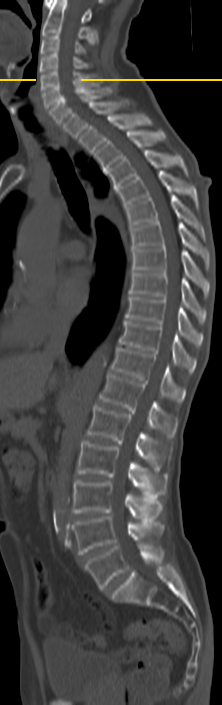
The yellow line on this side view shows where the following axial slice lies.
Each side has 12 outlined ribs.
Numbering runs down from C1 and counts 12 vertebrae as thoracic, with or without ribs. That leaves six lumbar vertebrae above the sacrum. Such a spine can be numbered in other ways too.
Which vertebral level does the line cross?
The slice is at C5.
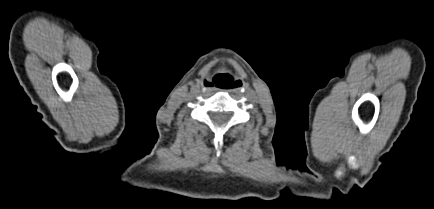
CT, axial slice, soft-tissue window.
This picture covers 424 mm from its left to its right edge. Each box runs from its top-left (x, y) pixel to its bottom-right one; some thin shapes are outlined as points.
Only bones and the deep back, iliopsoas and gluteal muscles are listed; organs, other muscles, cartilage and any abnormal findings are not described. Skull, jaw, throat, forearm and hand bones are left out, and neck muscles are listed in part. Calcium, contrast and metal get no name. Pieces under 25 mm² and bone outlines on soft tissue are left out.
Labeled structures:
- C5: outline (221, 91) (234, 101) (244, 98) (244, 104) (252, 106) (246, 108) (249, 118) (231, 124) (221, 136) (223, 143) (219, 146) (217, 141) (216, 147) (214, 131) (209, 124) (191, 117) (194, 108) (188, 104) (201, 107) (205, 102) (199, 100) (199, 96) (207, 99)
- Left humerus: (352, 92) to (378, 134)
- Right humerus: (52, 62) to (77, 101)
- Left scapula: (349, 157) to (356, 166)